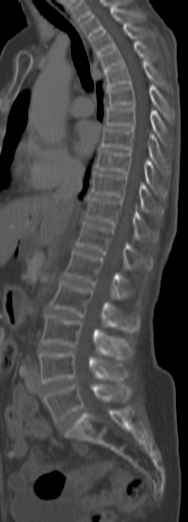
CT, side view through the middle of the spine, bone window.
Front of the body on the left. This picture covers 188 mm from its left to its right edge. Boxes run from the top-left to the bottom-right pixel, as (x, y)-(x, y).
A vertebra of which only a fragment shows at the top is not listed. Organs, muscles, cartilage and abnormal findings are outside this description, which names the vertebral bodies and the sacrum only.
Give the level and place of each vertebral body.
Vertebral bodies, top to bottom:
- T1: (72, 3)-(88, 18)
- T2: (83, 19)-(98, 33)
- T3: (92, 33)-(111, 50)
- T4: (100, 51)-(122, 69)
- T5: (106, 69)-(130, 86)
- T6: (109, 87)-(133, 104)
- T7: (106, 108)-(134, 125)
- T8: (101, 130)-(132, 149)
- T9: (96, 150)-(131, 172)
- T10: (93, 174)-(127, 197)
- T11: (87, 199)-(121, 223)
- T12: (78, 225)-(111, 252)
- L1: (67, 254)-(101, 282)
- L2: (51, 285)-(91, 314)
- L3: (43, 315)-(80, 344)
- L4: (40, 353)-(74, 380)
- L5: (46, 387)-(81, 418)
- Sacrum and coccyx: (64, 408)-(164, 500)